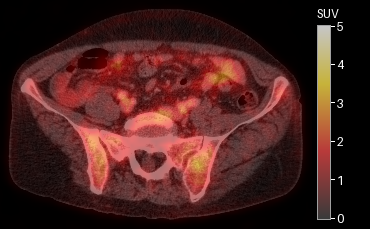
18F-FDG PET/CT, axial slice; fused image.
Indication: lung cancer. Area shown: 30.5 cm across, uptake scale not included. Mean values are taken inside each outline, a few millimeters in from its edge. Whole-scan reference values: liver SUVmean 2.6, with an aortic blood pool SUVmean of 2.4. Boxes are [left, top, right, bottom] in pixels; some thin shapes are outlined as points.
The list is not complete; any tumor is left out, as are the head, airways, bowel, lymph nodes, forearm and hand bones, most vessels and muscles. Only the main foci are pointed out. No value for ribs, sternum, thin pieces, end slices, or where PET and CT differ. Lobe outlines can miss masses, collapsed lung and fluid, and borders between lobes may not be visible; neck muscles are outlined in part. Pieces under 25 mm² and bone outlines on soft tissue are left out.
Pelvic level.
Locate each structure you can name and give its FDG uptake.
On this slice:
Left iliac artery: [177, 98, 199, 111]
Right iliac artery: [118, 90, 126, 98]
Left iliac vein: [160, 105, 182, 120]
Right iliac vein: [120, 99, 132, 112]
Left deep back muscles: [150, 178, 182, 203]; SUVmean 0.7
Right deep back muscles: [109, 167, 142, 198]; SUVmean 0.6
Left gluteus maximus: [212, 158, 262, 195]; SUVmean 0.5
Right gluteus maximus: [70, 167, 83, 183]
Left gluteus medius: outline 284,98 291,102 291,114 282,134 239,163 215,171 215,162 227,141 265,119; SUVmean 0.7
Right gluteus medius: outline 29,101 37,102 74,133 85,153 85,163 73,160 44,131 30,109; SUVmean 0.7
Left iliopsoas: outline 266,93 269,94 268,100 259,112 214,134 207,134 190,118 190,110 203,101 216,107 221,115 226,115 256,107; SUVmean 0.8
Right psoas: [86, 92, 117, 121]; SUVmean 0.8
Right iliacus: outline 46,99 51,99 72,112 79,113 88,119 92,126 86,126 72,120 68,115 52,106
Left ilium: outline 278,76 282,76 287,82 279,101 265,114 247,124 242,123 235,127 220,142 212,159 205,190 199,200 191,201 189,190 184,184 183,173 188,161 202,148 204,137 223,135 241,122 257,115 269,101 274,91 275,79; SUVmean 2.1
Right ilium: outline 29,78 52,107 81,127 96,128 99,132 97,138 108,164 100,194 90,188 89,162 83,139 62,115 21,90; SUVmean 2.1
Sacrum: [100, 130, 202, 178]; SUVmean 1.8
Vertebra: [126, 112, 171, 128]